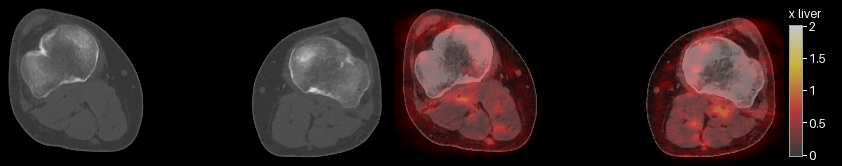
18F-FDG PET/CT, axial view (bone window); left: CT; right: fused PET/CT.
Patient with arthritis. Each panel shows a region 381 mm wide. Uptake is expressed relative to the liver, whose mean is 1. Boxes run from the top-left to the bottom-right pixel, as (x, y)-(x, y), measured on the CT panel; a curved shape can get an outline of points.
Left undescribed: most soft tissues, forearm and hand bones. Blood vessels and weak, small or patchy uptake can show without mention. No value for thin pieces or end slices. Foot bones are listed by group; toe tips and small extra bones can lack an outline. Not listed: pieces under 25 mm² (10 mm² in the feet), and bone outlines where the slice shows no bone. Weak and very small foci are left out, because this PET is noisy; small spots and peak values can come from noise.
At or near the knees.
[{"structure": "left tibia", "location": "(289, 37)-(371, 106)", "uptake": "mean uptake 0.2 times the liver's"}, {"structure": "right tibia", "location": "(20, 24)-(99, 97)", "uptake": "mean uptake 0.2 times the liver's"}]